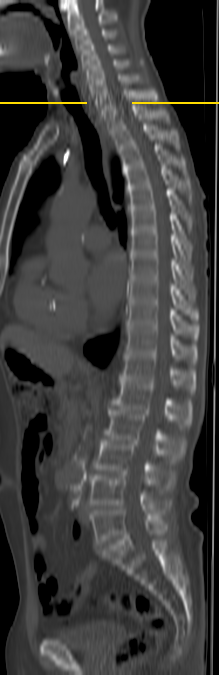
Sagittal CT along the spine; the yellow line, broken over the vertebra, marks the level of the next picture.
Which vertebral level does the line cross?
The line runs through the body of C7.
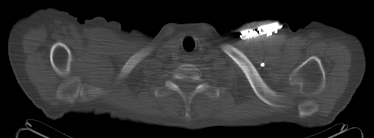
Axial CT, bone window.
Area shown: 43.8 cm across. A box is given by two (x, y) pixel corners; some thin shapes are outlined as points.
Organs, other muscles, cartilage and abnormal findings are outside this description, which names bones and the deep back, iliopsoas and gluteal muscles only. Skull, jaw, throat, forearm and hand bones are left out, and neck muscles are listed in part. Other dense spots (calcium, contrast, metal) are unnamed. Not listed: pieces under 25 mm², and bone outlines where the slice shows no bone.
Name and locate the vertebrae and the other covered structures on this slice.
On this slice:
- C7 vertebra: (171, 64)-(200, 80) and (166, 81)-(203, 116)
- Part of T1: (196, 84)-(218, 97) and (155, 85)-(168, 96) and (169, 82)-(178, 88)
- Left clavicle: outline (226, 45) (238, 49) (261, 80) (270, 89) (286, 96) (289, 101) (272, 105) (261, 99) (243, 70) (224, 50)
- Right clavicle: outline (142, 50) (146, 50) (146, 53) (127, 72) (123, 72) (123, 67) (127, 61) (134, 54) and (80, 88)-(96, 97)
- Left humerus: (290, 55)-(325, 96)
- Right humerus: (50, 41)-(71, 78)
- Left scapula: (299, 96)-(316, 115)
- Right scapula: (58, 76)-(79, 100)
- Left deep back muscles (part): (193, 96)-(214, 116)
- Right deep back muscles (part): (159, 94)-(180, 113)